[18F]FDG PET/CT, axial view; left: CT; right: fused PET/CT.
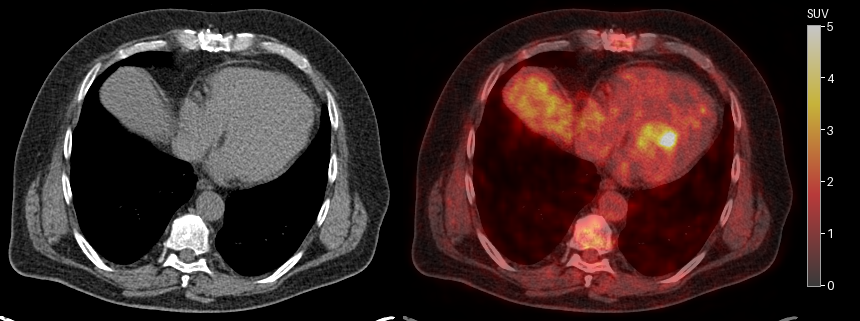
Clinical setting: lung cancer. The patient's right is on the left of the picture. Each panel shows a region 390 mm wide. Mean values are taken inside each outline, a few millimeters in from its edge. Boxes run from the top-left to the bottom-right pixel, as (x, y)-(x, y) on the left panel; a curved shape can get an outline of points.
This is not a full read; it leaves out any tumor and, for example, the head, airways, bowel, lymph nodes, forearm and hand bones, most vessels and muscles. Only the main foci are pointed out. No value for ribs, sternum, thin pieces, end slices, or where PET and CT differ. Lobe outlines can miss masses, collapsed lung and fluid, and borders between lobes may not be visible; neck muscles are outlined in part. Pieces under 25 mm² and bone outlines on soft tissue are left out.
Level of the lung bases and upper abdomen.
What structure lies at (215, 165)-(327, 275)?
Left lower lobe, SUVmean 0.6, well below the liver.
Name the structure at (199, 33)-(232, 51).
Sternum.
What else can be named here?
Right ribs: (78, 65)-(97, 100) and (64, 130)-(71, 158) and (63, 176)-(71, 204) and outline (75, 233) (91, 247) (103, 265) (113, 271) (107, 271) (95, 265) (81, 248)
Left deep back muscles: (191, 275)-(240, 295); SUVmean 1.1
Left ribs: (300, 64)-(308, 71) and (328, 93)-(337, 129) and (328, 155)-(336, 181) and (317, 201)-(328, 226) and (257, 253)-(300, 281)
Left ventricle: (226, 96)-(305, 171); SUVmean 2.3, similar to the liver
Right atrium: (178, 96)-(220, 160); SUVmean 1.9, below the liver
Left upper lobe: (292, 109)-(330, 169)
Liver: (100, 67)-(170, 138); SUVmean 2.4
Vertebrae (parts of two levels): (168, 215)-(207, 254) and (163, 256)-(211, 275) and (181, 275)-(188, 285); SUVmean 2.1
Right ventricle: (206, 67)-(291, 128); SUVmean 1.5, below the liver
Right lower lobe: (71, 92)-(194, 263); SUVmean 0.5, well below the liver
Right deep back muscles: (131, 270)-(179, 288); SUVmean 1.0
Myocardium: outline (288, 85) (297, 87) (313, 104) (313, 126) (307, 143) (287, 168) (274, 177) (244, 180) (241, 172) (262, 169) (286, 151) (305, 123) (305, 104) (294, 95) (277, 98) (238, 129) (225, 144) (224, 129) (264, 93); SUVmean 1.3, below the liver
Right middle lobe: outline (148, 52) (170, 54) (167, 63) (163, 64) (118, 64) (100, 82) (93, 93) (93, 103) (83, 106) (87, 92) (107, 68) (138, 53)
Aorta: (197, 192)-(223, 220); SUVmean 1.5, below the liver
Inferior vena cava: (172, 136)-(193, 161)
Left atrium: (208, 147)-(240, 178); SUVmean 1.6, below the liver